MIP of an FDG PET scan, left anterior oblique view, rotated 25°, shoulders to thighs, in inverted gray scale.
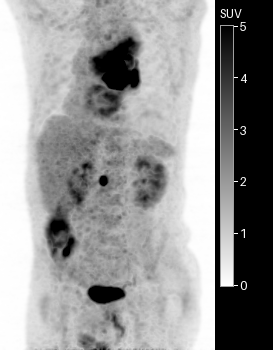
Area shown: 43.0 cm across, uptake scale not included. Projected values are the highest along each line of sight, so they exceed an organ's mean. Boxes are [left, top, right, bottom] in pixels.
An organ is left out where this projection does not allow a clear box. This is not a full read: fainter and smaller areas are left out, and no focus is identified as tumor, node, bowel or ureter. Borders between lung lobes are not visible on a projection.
From top to bottom:
Heart: [60, 63, 127, 124]; peak above SUV 5, the top of the scale
Liver: [32, 115, 112, 212]; projected value about SUV 2.3
Spleen: [130, 133, 176, 159]; projected value about SUV 1.9
Left kidney: [129, 151, 169, 210]; peak SUV 4.6 in this picture
Right kidney: [60, 151, 98, 210]; peak above SUV 5, the top of the scale
Urinary bladder: [85, 283, 128, 306]; peak above SUV 5, the top of the scale
An area of increased uptake lies in the chest, left of the midline, covering [87, 34, 141, 92]; peak above SUV 5, the top of the scale.
Further increased uptake at [47, 217, 69, 242] and [61, 236, 75, 257] (highest among them: peak above SUV 5, the top of the scale) lies outside the named organs, though on this projection it may overlap them. There is also increased uptake at [98, 175, 109, 186] on this projection (peak above SUV 5, the top of the scale).